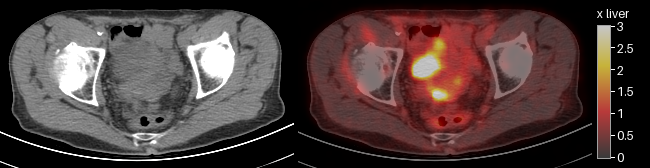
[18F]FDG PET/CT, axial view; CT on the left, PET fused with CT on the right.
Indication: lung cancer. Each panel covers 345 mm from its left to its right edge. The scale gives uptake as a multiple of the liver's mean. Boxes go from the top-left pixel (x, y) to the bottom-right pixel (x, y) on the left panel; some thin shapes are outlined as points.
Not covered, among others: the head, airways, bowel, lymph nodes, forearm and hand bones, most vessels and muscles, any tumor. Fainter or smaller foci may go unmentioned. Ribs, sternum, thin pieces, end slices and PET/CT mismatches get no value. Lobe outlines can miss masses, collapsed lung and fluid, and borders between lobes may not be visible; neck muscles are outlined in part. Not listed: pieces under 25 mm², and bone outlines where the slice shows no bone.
Pelvis.
Outlined structures:
Urinary bladder: (113, 47) to (146, 75); peak above 3 times the liver's mean, the top of the scale
Left external iliac or femoral artery: (187, 26) to (195, 35)
Right external iliac or femoral artery: (96, 27) to (104, 35)
Left external iliac or femoral vein: (178, 32) to (189, 48)
Right external iliac or femoral vein: (101, 32) to (108, 40)
Left gluteus maximus: outline (267, 84) (259, 109) (254, 114) (223, 123) (188, 140) (168, 139) (194, 116); mean uptake 0.3 times the liver's
Right gluteus maximus: outline (24, 92) (58, 102) (96, 118) (121, 135) (126, 140) (126, 145) (121, 146) (77, 131) (52, 127) (36, 120) (27, 109); mean uptake 0.3 times the liver's
Left gluteus medius: (234, 27) to (273, 91); mean uptake 0.3 times the liver's
Right gluteus medius: (13, 41) to (42, 95); mean uptake 0.3 times the liver's
Left gluteus minimus: outline (243, 28) (248, 30) (251, 55) (240, 79) (229, 88) (223, 89) (233, 71) (240, 47) (239, 33); mean uptake 0.3 times the liver's
Right gluteus minimus: outline (39, 44) (41, 44) (48, 74) (59, 91) (46, 85) (37, 74) (35, 57)
Left iliopsoas: (193, 15) to (234, 41); mean uptake 0.3 times the liver's
Right iliopsoas: (53, 18) to (96, 45); mean uptake 0.5 times the liver's
Left ilium and acetabulum: (188, 32) to (233, 97); mean uptake 0.2 times the liver's
Right ilium and acetabulum: (60, 42) to (104, 105); mean uptake 0.3 times the liver's
Coccyx or lowest sacrum: (132, 132) to (167, 144)
Right femur: (53, 54) to (84, 82); mean uptake 0.1 times the liver's
Further areas of uptake in the abdomen or pelvis: (134, 89) to (149, 99); peak above 3 times the liver's mean, the top of the scale.